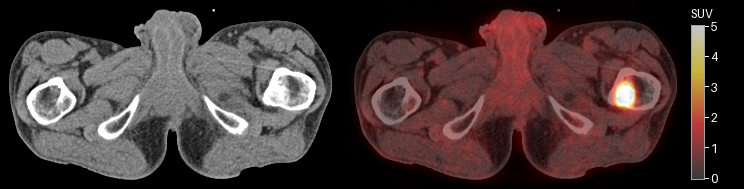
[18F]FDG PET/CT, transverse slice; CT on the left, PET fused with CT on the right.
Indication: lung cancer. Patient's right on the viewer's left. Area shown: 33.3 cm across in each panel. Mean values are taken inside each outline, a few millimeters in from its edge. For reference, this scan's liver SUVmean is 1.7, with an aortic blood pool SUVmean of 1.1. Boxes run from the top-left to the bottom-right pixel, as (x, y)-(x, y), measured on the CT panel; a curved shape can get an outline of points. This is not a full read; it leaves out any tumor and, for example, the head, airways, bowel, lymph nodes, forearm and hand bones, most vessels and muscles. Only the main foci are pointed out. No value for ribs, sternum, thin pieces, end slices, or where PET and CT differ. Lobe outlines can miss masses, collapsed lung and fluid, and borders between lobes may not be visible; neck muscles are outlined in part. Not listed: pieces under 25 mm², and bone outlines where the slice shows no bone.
Pelvis.
Left gluteus maximus, (209, 123)-(302, 169), SUVmean 0.6. The right gluteus maximus is at (35, 131)-(141, 167), SUVmean 0.6. Left iliopsoas: (260, 60)-(275, 73). Right iliopsoas: (63, 71)-(74, 82). Left inferior pubic (ischiopubic) ramus and ischium, outline (204, 96) (219, 108) (242, 118) (248, 124) (245, 129) (240, 134) (227, 131) (209, 111), SUVmean 0.8. The right inferior pubic (ischiopubic) ramus and ischium are at outline (137, 95) (139, 100) (136, 109) (123, 131) (114, 138) (100, 135) (100, 124) (122, 113), SUVmean 0.6. Left femur (263, 68)-(316, 111): SUVmean 0.5 outside the focus. Right femur, (26, 77)-(75, 125), SUVmean 0.4.
There is a focus of increased uptake in the left femur (peak above SUV 5, the top of the scale), at (271, 84)-(289, 106).